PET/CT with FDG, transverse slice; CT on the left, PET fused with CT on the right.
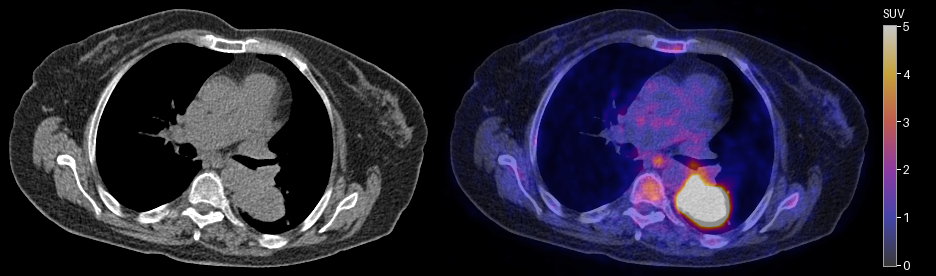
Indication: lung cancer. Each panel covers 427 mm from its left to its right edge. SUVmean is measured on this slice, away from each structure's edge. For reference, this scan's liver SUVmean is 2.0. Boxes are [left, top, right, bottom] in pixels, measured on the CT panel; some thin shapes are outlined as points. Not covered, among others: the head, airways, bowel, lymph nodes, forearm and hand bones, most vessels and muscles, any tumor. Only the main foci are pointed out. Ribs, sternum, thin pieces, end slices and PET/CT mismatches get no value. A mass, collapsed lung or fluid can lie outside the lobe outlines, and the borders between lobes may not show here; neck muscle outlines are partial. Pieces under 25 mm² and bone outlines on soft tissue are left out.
The slice passes through the chest.
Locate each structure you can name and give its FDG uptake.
The left lower lobe is at outline 290,184 324,187 314,208 297,225 271,234 259,231 244,218 259,229 282,226 291,206. Right lower lobe [110, 156, 200, 211]: SUVmean 0.6, well below the liver. Left upper lobe [259, 55, 332, 186]: SUVmean 0.5, well below the liver. The right upper lobe is at [96, 44, 230, 188], SUVmean 0.5, well below the liver. The aorta is at [199, 79, 238, 112] and [221, 164, 247, 191], SUVmean 1.2, below the liver. Main pulmonary artery [242, 72, 275, 122]: SUVmean 1.0, below the liver. The pulmonary artery is at [179, 118, 237, 146], SUVmean 1.1, below the liver. The left deep back muscles are at [204, 224, 241, 246], SUVmean 1.0. Right deep back muscles [159, 218, 194, 237]: SUVmean 0.8. Left scapula: [320, 193, 356, 231]. The right scapula is at outline 61,155 68,155 74,160 79,183 99,208 99,213 80,189 72,168 67,164 58,162 57,159. Sternum at [210, 37, 246, 52]. Vertebrae (parts of two levels) [190, 173, 224, 206] and [181, 209, 223, 226] and [195, 230, 200, 239]: SUVmean 2.5. The right ribs are at outline 121,73 101,112 91,163 88,141 94,113 105,90 and [99, 189, 121, 215] and [141, 204, 169, 222]. Left ribs at [300, 64, 332, 125] and outline 328,190 329,197 317,219 301,231 307,216 315,209 and [223, 204, 239, 224] and [259, 235, 286, 248].
Increased uptake in the chest, left of the midline, next to the left lower lobe and the aorta covers [233, 162, 290, 229] (peak above SUV 5, the top of the scale).